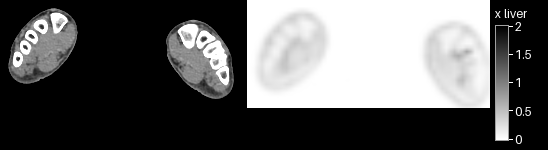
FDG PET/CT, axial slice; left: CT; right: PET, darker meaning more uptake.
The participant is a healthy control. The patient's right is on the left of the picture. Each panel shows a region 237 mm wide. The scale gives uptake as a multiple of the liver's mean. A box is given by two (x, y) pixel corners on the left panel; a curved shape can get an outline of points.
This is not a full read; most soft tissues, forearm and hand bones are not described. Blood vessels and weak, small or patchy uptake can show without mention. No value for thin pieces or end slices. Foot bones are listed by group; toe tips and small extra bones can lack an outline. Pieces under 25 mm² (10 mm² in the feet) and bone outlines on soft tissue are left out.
Ankle or foot level.
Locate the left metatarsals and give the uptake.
At (178, 24)-(228, 85); about 0.2 x liver.
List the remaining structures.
Right metatarsals: outline (52, 13) (62, 14) (67, 20) (65, 24) (57, 33) (49, 29) (40, 34) (16, 67) (14, 53) (26, 32) (37, 20) (48, 21); about 0.2 x liver